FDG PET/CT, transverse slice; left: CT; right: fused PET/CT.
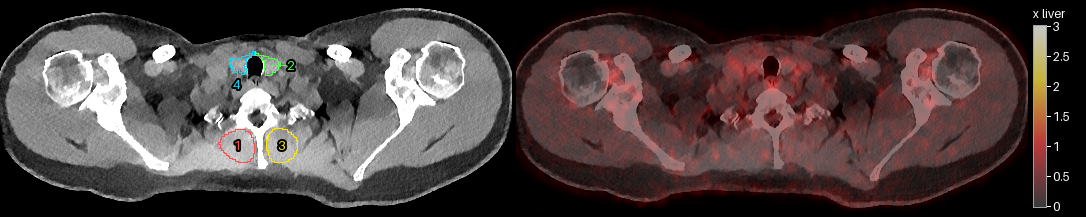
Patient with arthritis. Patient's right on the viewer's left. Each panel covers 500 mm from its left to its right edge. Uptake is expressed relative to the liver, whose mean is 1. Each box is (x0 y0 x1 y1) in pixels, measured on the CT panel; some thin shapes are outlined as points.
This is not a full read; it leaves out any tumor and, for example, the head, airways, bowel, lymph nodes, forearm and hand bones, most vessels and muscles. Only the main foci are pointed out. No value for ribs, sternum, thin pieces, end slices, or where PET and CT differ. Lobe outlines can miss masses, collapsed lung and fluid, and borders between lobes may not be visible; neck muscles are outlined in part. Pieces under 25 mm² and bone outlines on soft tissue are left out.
Level of the thoracic inlet.
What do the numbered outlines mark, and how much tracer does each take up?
1: right paraspinal muscles, about 0.3 x liver
2: left lobe of the thyroid
3: left paraspinal muscles, about 0.4 x liver
4: right lobe of the thyroid
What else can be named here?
Left clavicle: (324 42 347 60); about 0.3 x liver
Right clavicle: (155 42 177 60); about 0.1 x liver
Left humerus: (414 41 466 98); about 0.2 x liver
Right humerus: (43 50 92 106); about 0.1 x liver
Left scapula: outline 399,48 409,53 401,67 400,78 404,81 415,79 436,99 436,103 419,107 409,124 367,165 363,178 358,181 355,176 359,168 401,127 401,108 388,84 391,58; about 0.4 x liver
Right scapula: outline 104,53 114,58 125,87 125,97 117,108 120,126 156,161 166,164 165,170 153,170 129,144 101,126 91,112 77,109 93,85 105,87 109,84 109,73 98,63 98,58; about 0.4 x liver
Vertebrae (parts of two levels): (241 88 269 103) and outline 270,101 278,113 289,118 289,123 272,127 264,136 266,167 259,169 258,148 252,134 244,129 224,129 219,122 234,116 242,104 254,107; about 0.4 x liver
Right rib: (204 111 221 121)
Left rib: (292 106 313 115)